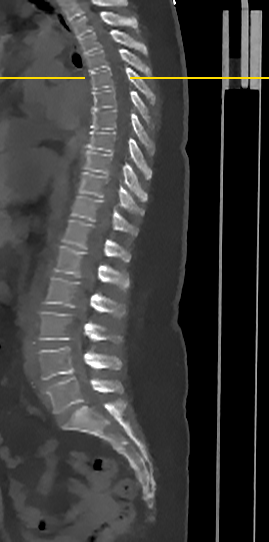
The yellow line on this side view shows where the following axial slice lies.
The line crosses the T5 vertebral body.
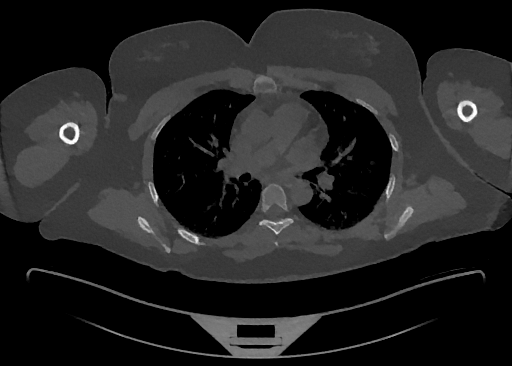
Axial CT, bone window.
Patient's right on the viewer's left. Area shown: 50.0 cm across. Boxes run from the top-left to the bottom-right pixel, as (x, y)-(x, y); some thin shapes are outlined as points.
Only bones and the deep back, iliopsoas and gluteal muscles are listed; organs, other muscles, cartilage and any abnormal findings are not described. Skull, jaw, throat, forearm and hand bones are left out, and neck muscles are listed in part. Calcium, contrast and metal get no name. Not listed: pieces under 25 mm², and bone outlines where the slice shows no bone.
Anatomy:
T5: (261, 184)-(287, 211) and (261, 218)-(292, 236)
Left rib 3: (357, 99)-(377, 114)
Left rib 4: (389, 135)-(397, 152)
Left rib 5: (385, 176)-(394, 203)
Right rib 3: (151, 116)-(170, 140)
Right rib 4: (149, 182)-(159, 206)
Right rib 5: (180, 230)-(205, 245)
Sternum: (254, 76)-(276, 91)
Left humerus: (457, 98)-(478, 122)
Right humerus: (58, 121)-(79, 145)
Left scapula: (385, 207)-(413, 237)
Right scapula: (138, 217)-(169, 251)
Left paraspinal muscles: (281, 226)-(313, 245)
Right paraspinal muscles: (243, 227)-(273, 248)